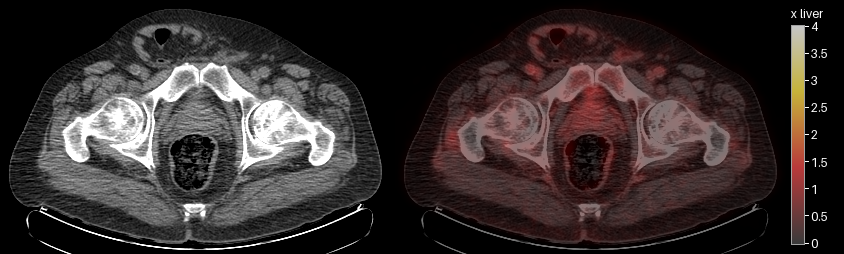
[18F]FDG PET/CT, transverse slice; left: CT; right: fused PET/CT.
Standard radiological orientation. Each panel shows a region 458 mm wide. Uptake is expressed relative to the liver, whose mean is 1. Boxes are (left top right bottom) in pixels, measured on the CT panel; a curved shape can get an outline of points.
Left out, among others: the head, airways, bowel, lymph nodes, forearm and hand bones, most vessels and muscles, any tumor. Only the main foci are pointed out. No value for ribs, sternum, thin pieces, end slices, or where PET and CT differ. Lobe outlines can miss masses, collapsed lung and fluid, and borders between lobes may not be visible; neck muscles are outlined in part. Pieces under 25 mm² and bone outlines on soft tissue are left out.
Pelvis.
The urinary bladder is at (188 89 206 102). The left femoral artery is at (259 67 269 77). Right femoral artery: (130 64 139 74). Left femoral vein: (251 71 260 80). Right femoral vein at (140 68 148 78). Left gluteus maximus outline 342,157 348,159 348,166 335,185 328,190 241,222 220,224 213,219 221,206 253,182 319,170: mean uptake 0.2 times the liver's. The right gluteus maximus is at (44 155 173 225), mean uptake 0.2 times the liver's. The left iliopsoas is at (274 78 305 110), mean uptake 0.2 times the liver's. Right iliopsoas (95 74 125 98): mean uptake 0.3 times the liver's. Left hip bone outline 211,63 225,66 230,77 259,101 247,119 249,131 252,135 256,133 269,142 278,144 282,148 278,153 244,169 240,168 244,149 241,107 237,100 222,99 200,81 201,70: mean uptake 0.4 times the liver's. The right hip bone is at outline 186,63 197,69 197,81 175,100 160,100 157,104 153,112 150,144 152,166 148,168 140,161 122,154 112,145 129,140 144,131 147,114 139,100 160,86 176,67, mean uptake 0.5 times the liver's. Coccyx or lowest sacrum: (184 204 204 216). The left femur is at (254 100 334 165), mean uptake 0.2 times the liver's. The right femur is at (63 97 142 161), mean uptake 0.3 times the liver's.